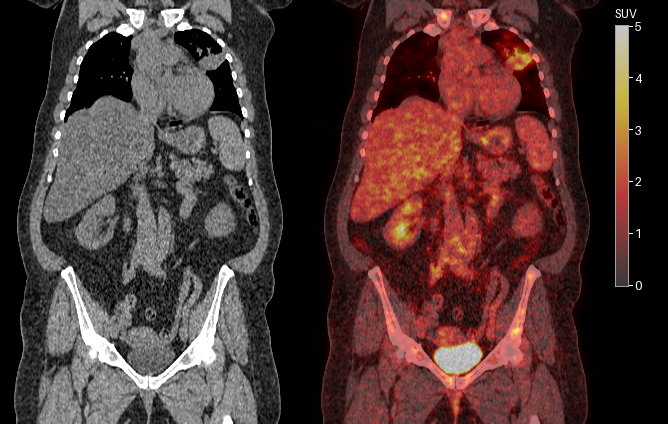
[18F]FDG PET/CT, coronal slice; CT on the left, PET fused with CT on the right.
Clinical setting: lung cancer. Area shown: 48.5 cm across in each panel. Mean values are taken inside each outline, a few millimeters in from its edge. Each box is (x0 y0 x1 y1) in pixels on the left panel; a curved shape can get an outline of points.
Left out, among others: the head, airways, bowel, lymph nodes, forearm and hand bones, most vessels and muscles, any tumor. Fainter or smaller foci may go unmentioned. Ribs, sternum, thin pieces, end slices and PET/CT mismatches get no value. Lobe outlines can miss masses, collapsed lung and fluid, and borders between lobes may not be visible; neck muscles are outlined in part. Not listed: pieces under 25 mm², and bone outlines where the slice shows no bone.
The plane lies in the middle of the trunk.
[{"structure": "bladder", "location": "(127 343 173 374)", "uptake": "peak above the display maximum of SUV 5"}, {"structure": "left kidney", "location": "(204 203 234 235)"}, {"structure": "right kidney", "location": "(76 195 114 249)", "uptake": "mean SUV 2.3, above the liver"}, {"structure": "liver", "location": "(43 96 154 220)", "uptake": "mean SUV 2.0"}, {"structure": "lower lobe of the left lung", "location": "outline 224,105 239,107 242,114 242,119 237,113 230,112 229,110 210,110 212,107 223,107 and (171 122 179 125)"}, {"structure": "lower lobe of the right lung", "location": "outline 102,90 114,90 126,98 130,98 129,100 123,100 114,95 101,95 95,98 90,106 79,108 69,113 65,119 65,113 71,104 72,98 84,98", "uptake": "mean SUV 0.4, well below the liver"}, {"structure": "middle lobe of the right lung", "location": "(72 66 132 97)", "uptake": "mean SUV 0.5, well below the liver"}, {"structure": "upper lobe of the left lung", "location": "(207 60 238 106) and (174 30 221 59)", "uptake": "mean SUV 0.7, well below the liver"}, {"structure": "upper lobe of the right lung", "location": "(80 32 130 70)", "uptake": "mean SUV 0.6, well below the liver"}, {"structure": "pancreas", "location": "(176 159 212 181)", "uptake": "mean SUV 1.4, below the liver"}, {"structure": "spleen", "location": "(208 116 243 170)", "uptake": "mean SUV 1.7, similar to the liver"}, {"structure": "stomach with its contents", "location": "(163 126 204 153)", "uptake": "mean SUV 1.8, similar to the liver"}, {"structure": "heart muscle", "location": "outline 182,71 197,71 212,84 211,104 206,110 193,117 177,117 169,113 169,107 176,111 190,111 200,105 205,98 204,84 194,78 181,78 180,73", "uptake": "mean SUV 1.2, below the liver"}, {"structure": "left atrium", "location": "(166 81 176 102)"}, {"structure": "right atrium", "location": "(132 73 159 112)", "uptake": "mean SUV 1.6, below the liver"}, {"structure": "left ventricle", "location": "(171 79 204 110)", "uptake": "mean SUV 1.6, below the liver"}, {"structure": "aorta", "location": "(138 38 164 82) and (157 206 170 245)", "uptake": "mean SUV 1.6, below the liver"}, {"structure": "left iliac artery", "location": "(183 272 200 320) and (154 246 166 275)", "uptake": "mean SUV 1.5, below the liver"}, {"structure": "right iliac artery", "location": "(124 266 133 280) and (110 315 116 322)", "uptake": "mean SUV 2.4, above the liver"}, {"structure": "left common iliac vein", "location": "(143 255 153 273)", "uptake": "mean SUV 1.9, similar to the liver"}, {"structure": "left external iliac or femoral vein", "location": "(179 325 186 340)", "uptake": "mean SUV 1.7, similar to the liver"}, {"structure": "right common iliac vein", "location": "(131 251 144 267)", "uptake": "mean SUV 2.2, similar to the liver"}, {"structure": "right external iliac vein", "location": "(110 323 118 339)", "uptake": "mean SUV 1.5, below the liver"}, {"structure": "IVC", "location": "(131 182 155 249) and (138 107 158 125)", "uptake": "mean SUV 1.7, similar to the liver"}, {"structure": "portal or splenic vein", "location": "(171 161 177 168)"}, {"structure": "pulmonary artery", "location": "(162 47 179 65)", "uptake": "mean SUV 1.4, below the liver"}, {"structure": "left gluteus medius", "location": "(225 280 245 344)", "uptake": "mean SUV 0.6"}, {"structure": "right gluteus medius", "location": "(46 287 66 342)", "uptake": "mean SUV 0.8"}, {"structure": "left gluteus minimus", "location": "(218 300 232 350)", "uptake": "mean SUV 0.8"}, {"structure": "right gluteus minimus", "location": "(66 293 76 339)", "uptake": "mean SUV 0.8"}, {"structure": "left iliopsoas muscle", "location": "(182 276 217 337) and (209 358 225 397)", "uptake": "mean SUV 0.9"}, {"structure": "right iliopsoas muscle", "location": "(79 283 109 337) and (72 360 88 387)", "uptake": "mean SUV 0.8"}, {"structure": "left pelvic bone", "location": "outline 223,265 228,266 233,275 226,280 219,298 212,344 202,347 198,363 176,370 156,389 151,389 149,387 149,377 156,377 167,370 199,335 215,299 216,289 218,288 218,274", "uptake": "mean SUV 1.8"}, {"structure": "right iliac bone, acetabulum and superior pubic ramus", "location": "outline 66,266 71,266 73,270 76,288 93,331 109,341 132,370 138,375 146,377 146,387 140,387 136,384 121,367 101,361 93,347 90,344 86,344 81,335 74,296 65,278 60,275 60,272", "uptake": "mean SUV 1.6"}, {"structure": "left clavicle", "location": "(162 9 182 27)", "uptake": "mean SUV 1.6"}, {"structure": "right clavicle", "location": "(127 9 143 27)", "uptake": "mean SUV 2.1"}, {"structure": "left femur", "location": "(201 347 215 365) and (222 415 231 423)"}, {"structure": "right femur", "location": "(88 347 97 359)"}, {"structure": "right ribs", "location": "(116 24 127 33) and (100 30 106 37) and (86 41 90 48) and (77 56 81 65) and (74 75 78 82) and (67 92 71 100) and (60 111 64 119) and (56 131 59 138) and (53 148 57 155) and (48 174 50 181)"}, {"structure": "left ribs", "location": "(177 23 190 29) and (202 28 209 33) and (218 39 223 46) and (226 54 231 61) and (232 71 235 80) and (236 88 241 97) and (242 107 245 115) and (244 129 248 136) and (246 150 248 157) and (249 178 251 185)"}]
Increased uptake in or close to the right kidney lies at (91 225 96 235); SUV up to 4.7 here.
There is a focus of increased uptake in the chest, left of the midline, next to the upper lobe of the left lung (SUV up to 3.5 here), at (207 51 223 63). There is a focus of increased uptake in the chest, left of the midline, next to the upper lobe of the left lung (SUV up to 3.5 here), at (208 66 215 68).